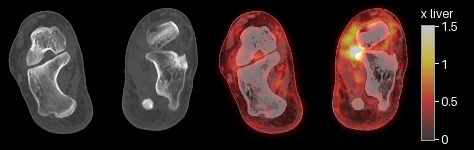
[18F]FDG PET/CT, axial slice (bone window); left: CT; right: fused PET/CT.
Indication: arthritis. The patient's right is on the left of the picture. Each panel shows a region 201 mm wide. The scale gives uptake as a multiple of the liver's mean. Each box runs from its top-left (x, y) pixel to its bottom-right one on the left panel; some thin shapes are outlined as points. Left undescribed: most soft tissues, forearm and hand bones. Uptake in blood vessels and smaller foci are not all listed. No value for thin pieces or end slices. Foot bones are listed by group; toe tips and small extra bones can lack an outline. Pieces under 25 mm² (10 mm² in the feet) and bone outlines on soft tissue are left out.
The slice passes through the ankles or feet.
Left tarsal bones, (146, 21) to (188, 109) and (143, 97) to (154, 109), mean uptake 0.2 times the liver's. Right tarsal bones (24, 26) to (76, 117): mean uptake 0.2 times the liver's.
Focal uptake in the left ankle or foot, next to the left tarsal bones, at (131, 25) to (153, 62): peak above 1.5 times the liver's mean, the top of the scale. A blood vessel, other physiologic uptake, inflammation or a lesion can look like this.